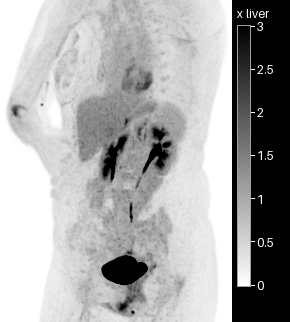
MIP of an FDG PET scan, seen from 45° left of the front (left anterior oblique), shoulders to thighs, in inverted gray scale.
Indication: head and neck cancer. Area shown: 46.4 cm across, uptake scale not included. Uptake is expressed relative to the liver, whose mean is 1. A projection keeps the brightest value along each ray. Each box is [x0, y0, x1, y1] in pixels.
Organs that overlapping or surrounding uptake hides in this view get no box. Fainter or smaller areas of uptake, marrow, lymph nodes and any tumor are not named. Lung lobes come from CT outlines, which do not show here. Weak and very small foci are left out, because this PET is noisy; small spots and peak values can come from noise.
Heart, [99, 53, 152, 107], peak uptake 2.5 times the liver's mean. The liver is at [72, 95, 148, 180], projected value about 1.4 x the liver's mean. Spleen [147, 101, 187, 153]: projected value about 1.2 x the liver's mean. Left kidney, [135, 125, 176, 185], peak above 3 times the liver's mean, the top of the scale. Right kidney [89, 142, 128, 201]: peak above 3 times the liver's mean, the top of the scale. Urinary bladder, [100, 254, 149, 286], peak above 3 times the liver's mean, the top of the scale.
Focal uptake in the region below the hip bones, near the midline, at [117, 294, 136, 311]: peak above 3 times the liver's mean, the top of the scale.